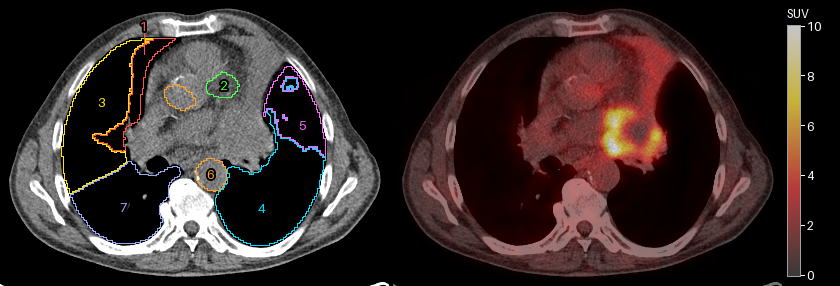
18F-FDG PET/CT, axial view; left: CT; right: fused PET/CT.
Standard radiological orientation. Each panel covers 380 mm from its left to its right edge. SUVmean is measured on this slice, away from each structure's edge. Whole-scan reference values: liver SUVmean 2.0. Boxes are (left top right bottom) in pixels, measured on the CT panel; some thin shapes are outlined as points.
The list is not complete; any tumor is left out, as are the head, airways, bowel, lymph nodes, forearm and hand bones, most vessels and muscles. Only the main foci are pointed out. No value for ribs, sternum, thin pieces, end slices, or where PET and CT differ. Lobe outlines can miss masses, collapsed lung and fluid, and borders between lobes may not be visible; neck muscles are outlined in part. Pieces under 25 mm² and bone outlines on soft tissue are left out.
The slice passes through the chest.
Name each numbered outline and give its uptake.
1: right middle lobe
2: myocardium
3: right upper lobe, SUVmean 0.5, well below the liver
4: left lower lobe, SUVmean 0.3, well below the liver
5: left upper lobe, SUVmean 0.3, well below the liver
6: aorta, SUVmean 1.9, similar to the liver
7: right lower lobe, SUVmean 0.7, well below the liver
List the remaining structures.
Left atrium: (172 111 212 143); SUVmean 1.7, similar to the liver
Right atrium: (146 74 157 100)
Right ventricle: (161 41 223 80); SUVmean 1.6, below the liver
Pulmonary artery: (135 143 159 160); SUVmean 1.4, below the liver
Left deep back muscles: (196 244 234 265); SUVmean 0.8
Right deep back muscles: (152 243 188 263); SUVmean 1.0
Left scapula: outline 349,178 356,180 352,190 342,196 328,214 324,214 328,205
Right scapula: outline 33,181 38,182 52,199 63,222 56,219 49,204 31,189 30,184
Sternum: (174 18 212 35)
Vertebrae (parts of two levels): outline 181,178 191,180 212,201 206,214 206,231 223,251 216,250 205,237 196,236 200,224 194,219 187,219 182,224 185,236 181,234 169,247 161,250 164,241 176,228 178,215 169,203 169,191 172,183 and (184 240 197 250)
Right ribs: (69 63 92 96) and (53 123 62 150) and (56 177 69 210) and outline 161,207 172,217 174,224 156,249 142,253 107,253 92,240 98,238 118,246 143,243 162,227
Left ribs: (290 60 314 91) and (323 115 332 140) and (320 166 331 200) and outline 213,215 232,240 256,249 271,248 302,231 282,253 246,256 227,249 211,231 209,224
Increased uptake in the chest, left of the midline covers (208 41 277 162) (peak above SUV 10, the top of the scale).